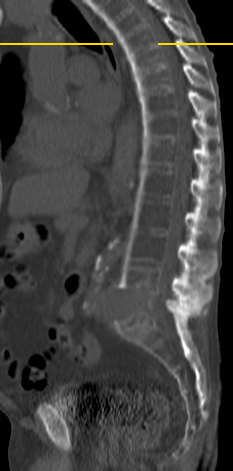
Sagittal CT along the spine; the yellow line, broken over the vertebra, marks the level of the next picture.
The line crosses the T7 vertebral body.
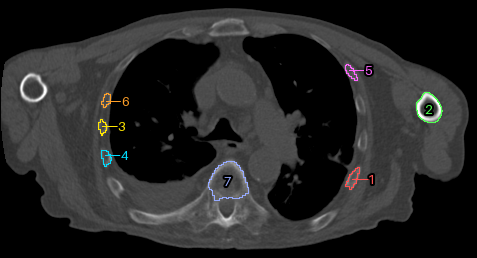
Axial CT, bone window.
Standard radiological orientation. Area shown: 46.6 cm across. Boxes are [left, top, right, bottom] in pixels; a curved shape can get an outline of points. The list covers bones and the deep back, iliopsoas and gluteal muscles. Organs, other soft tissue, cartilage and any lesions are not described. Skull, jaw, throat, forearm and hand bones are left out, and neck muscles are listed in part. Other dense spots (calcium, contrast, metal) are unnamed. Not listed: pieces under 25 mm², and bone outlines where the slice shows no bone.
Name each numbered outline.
1: left 7th rib
2: left humerus
3: right 5th rib
4: right 6th rib
5: left 4th rib
6: right 4th rib
7: T7 vertebra
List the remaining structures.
Part of T8: [191, 201, 260, 233]
Left 3rd rib: [312, 36, 330, 47]
Left 5th rib: [355, 97, 365, 113]
Left 6th rib: [358, 131, 367, 150]
Left 8th rib: [309, 211, 336, 230] and [256, 204, 265, 217]
Right 3rd rib: [115, 53, 134, 70]
Right 7th rib: [107, 177, 123, 198]
Right 8th rib: outline 201,195 205,202 192,207 184,219 157,224 140,223 129,213 131,210 151,214 171,213
Sternum: [210, 18, 247, 35]
Right humerus: [20, 72, 47, 103]
Left deep back muscles: [232, 227, 267, 243]
Right deep back muscles: [183, 227, 220, 241]